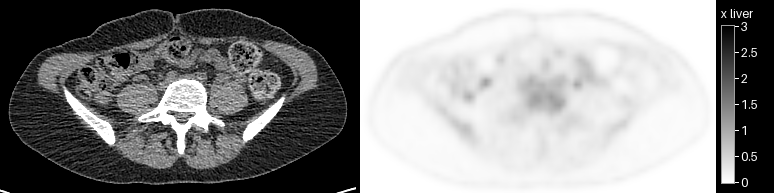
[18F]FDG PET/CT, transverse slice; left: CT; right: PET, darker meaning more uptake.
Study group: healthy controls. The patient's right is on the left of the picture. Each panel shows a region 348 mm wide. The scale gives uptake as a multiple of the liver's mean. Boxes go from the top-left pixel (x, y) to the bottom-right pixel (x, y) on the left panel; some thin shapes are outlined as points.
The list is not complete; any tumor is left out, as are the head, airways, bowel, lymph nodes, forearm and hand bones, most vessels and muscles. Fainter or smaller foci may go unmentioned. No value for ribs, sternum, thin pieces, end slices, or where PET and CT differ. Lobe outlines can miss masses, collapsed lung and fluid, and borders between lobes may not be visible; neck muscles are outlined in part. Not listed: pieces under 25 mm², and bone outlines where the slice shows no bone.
Level of the iliac crests.
Left common iliac artery: (197, 72) to (207, 81). Right iliac artery: (166, 72) to (176, 80). Left iliac vein: (186, 75) to (199, 80). Right iliac vein at (158, 81) to (167, 89). Left paraspinal muscles (188, 135) to (239, 168): about 0.2 x liver. Right paraspinal muscles, (120, 127) to (176, 166), about 0.2 x liver. Right gluteus medius at (78, 119) to (87, 128). The left psoas muscle is at (209, 82) to (245, 112), about 0.3 x liver. Right psoas muscle, (117, 82) to (157, 112), about 0.2 x liver. Left iliac bone: outline (282, 96) (282, 105) (273, 117) (245, 142) (243, 132) (246, 127). The right iliac bone is at outline (64, 87) (89, 112) (110, 124) (113, 145) (109, 145) (93, 126) (77, 114) (64, 95), about 0.6 x liver. Vertebra outline (181, 79) (199, 82) (204, 87) (205, 111) (224, 125) (215, 125) (211, 121) (205, 129) (192, 121) (184, 133) (184, 149) (178, 152) (177, 132) (170, 121) (140, 121) (138, 118) (156, 109) (172, 82): about 0.9 x liver.